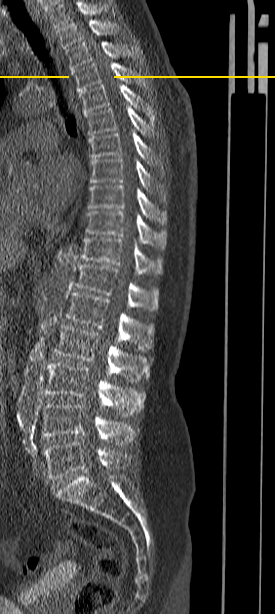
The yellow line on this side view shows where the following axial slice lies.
Level: T4.
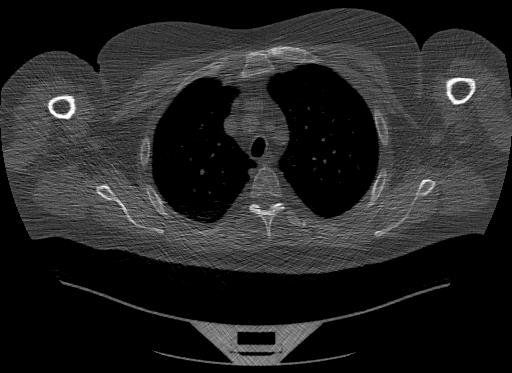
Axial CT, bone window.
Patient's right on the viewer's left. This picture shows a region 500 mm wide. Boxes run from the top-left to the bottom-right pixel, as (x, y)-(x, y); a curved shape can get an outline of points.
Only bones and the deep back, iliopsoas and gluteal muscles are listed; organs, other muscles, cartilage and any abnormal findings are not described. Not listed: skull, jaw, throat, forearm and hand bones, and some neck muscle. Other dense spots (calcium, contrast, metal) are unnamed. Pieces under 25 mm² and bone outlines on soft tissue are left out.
The T4 vertebra is at (251, 167)-(281, 197) and outline (250, 207) (265, 212) (274, 210) (277, 207) (283, 208) (272, 217) (269, 236) (266, 233) (266, 225) (263, 219) (252, 212). Part of T5 at (287, 216)-(299, 224) and (272, 203)-(280, 207). The left 3rd rib is at (375, 110)-(386, 141). Left 4th rib at (368, 169)-(385, 204). Right 2nd rib at (178, 70)-(201, 89). The right 3rd rib is at (140, 136)-(149, 163). The right 4th rib is at (146, 185)-(165, 214). Right 5th rib at (197, 226)-(220, 235). The sternum is at (239, 50)-(274, 77). Left humerus at (445, 77)-(476, 104). Right humerus at (47, 95)-(76, 119). Left scapula at outline (426, 178) (434, 182) (432, 190) (419, 197) (407, 216) (396, 226) (379, 236) (375, 235) (376, 231) (388, 227) (404, 216) (418, 184). The right scapula is at outline (104, 184) (110, 187) (137, 222) (163, 231) (160, 233) (133, 224) (116, 202) (106, 200) (96, 192) (96, 187). The left deep back muscles are at (274, 219)-(307, 241). Right deep back muscles: (229, 218)-(264, 244).